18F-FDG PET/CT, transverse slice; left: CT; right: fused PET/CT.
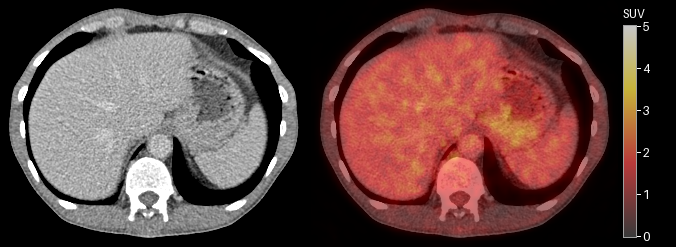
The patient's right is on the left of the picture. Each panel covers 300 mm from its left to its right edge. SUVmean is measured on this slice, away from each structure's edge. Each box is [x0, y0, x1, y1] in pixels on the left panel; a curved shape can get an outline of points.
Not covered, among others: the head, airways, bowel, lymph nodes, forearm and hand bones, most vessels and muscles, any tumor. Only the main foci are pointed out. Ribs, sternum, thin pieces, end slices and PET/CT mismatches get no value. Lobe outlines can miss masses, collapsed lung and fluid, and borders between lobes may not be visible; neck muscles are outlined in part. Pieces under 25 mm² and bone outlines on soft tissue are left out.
Level of the lung bases and upper abdomen.
[{"structure": "liver", "location": "[28, 33, 192, 199]", "uptake": "mean SUV 1.9"}, {"structure": "lower lobe of the left lung", "location": "outline 255,59 265,63 280,97 280,122 274,153 257,184 240,198 221,204 189,201 179,192 173,176 175,142 189,178 205,190 235,190 251,180 266,161 272,129 266,102 253,79", "uptake": "mean SUV 0.4"}, {"structure": "lower lobe of the right lung", "location": "outline 61,43 74,47 44,69 32,91 24,119 24,99 28,86 45,57 and [45, 182, 72, 201] and [96, 197, 115, 204]"}, {"structure": "middle lobe of the right lung", "location": "[62, 33, 89, 45]"}, {"structure": "upper lobe of the left lung", "location": "[230, 40, 255, 59]"}, {"structure": "spleen", "location": "[195, 105, 268, 187]", "uptake": "mean SUV 1.8"}, {"structure": "stomach with its contents", "location": "[172, 53, 245, 153]", "uptake": "mean SUV 2.0"}, {"structure": "aorta", "location": "[147, 134, 172, 158]", "uptake": "mean SUV 1.9"}, {"structure": "IVC", "location": "[125, 120, 141, 139]", "uptake": "mean SUV 1.7"}, {"structure": "left paraspinal muscles", "location": "[155, 210, 220, 233]", "uptake": "mean SUV 0.7"}, {"structure": "right paraspinal muscles", "location": "[90, 210, 144, 233]", "uptake": "mean SUV 0.8"}, {"structure": "vertebra", "location": "[127, 157, 172, 219]", "uptake": "mean SUV 1.8"}, {"structure": "right ribs", "location": "[35, 51, 47, 65] and [19, 86, 27, 99] and [21, 120, 24, 136] and [28, 160, 37, 179] and [58, 200, 75, 207]"}, {"structure": "left ribs", "location": "[249, 48, 269, 62] and [279, 86, 286, 101] and [281, 120, 285, 135] and [267, 157, 275, 175] and [227, 200, 245, 209]"}]